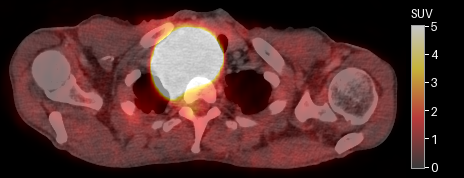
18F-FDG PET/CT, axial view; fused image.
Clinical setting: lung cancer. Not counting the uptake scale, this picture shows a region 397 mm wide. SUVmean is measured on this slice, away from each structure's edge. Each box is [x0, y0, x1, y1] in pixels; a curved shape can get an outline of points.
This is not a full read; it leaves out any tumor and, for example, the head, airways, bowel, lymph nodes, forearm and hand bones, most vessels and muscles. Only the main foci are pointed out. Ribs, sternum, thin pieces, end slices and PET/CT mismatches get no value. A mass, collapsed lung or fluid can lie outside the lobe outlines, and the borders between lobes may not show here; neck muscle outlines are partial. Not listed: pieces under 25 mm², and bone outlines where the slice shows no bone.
The slice passes through the thoracic inlet.
Left upper lobe, [226, 70, 270, 112], SUVmean 0.5. Right upper lobe at [134, 76, 164, 112]. The left thyroid lobe is at [216, 26, 241, 50]. Right thyroid lobe at [198, 20, 215, 45]. The left deep back muscles are at [203, 122, 233, 148], SUVmean 1.0. The right deep back muscles are at [163, 122, 193, 148], SUVmean 1.0. Left clavicle, [254, 39, 285, 76], SUVmean 0.5. Right clavicle: [139, 24, 172, 48]. The left humerus is at [328, 68, 377, 124], SUVmean 0.5. Right humerus, [31, 49, 73, 91], SUVmean 0.3. The left scapula is at [295, 91, 337, 121] and [336, 132, 363, 152], SUVmean 0.8. Right scapula, [45, 77, 102, 109] and [49, 112, 66, 142], SUVmean 0.8. Vertebrae (parts of two levels) at [185, 78, 215, 101] and [182, 107, 191, 111] and outline 180,110 191,112 197,118 219,110 218,115 205,122 199,138 199,151 192,151 196,141 194,122 180,114 and [163, 119, 179, 131] and [226, 121, 236, 128]. The right ribs are at [126, 70, 139, 84] and [122, 102, 135, 114] and [154, 121, 161, 128]. Left ribs: [263, 73, 278, 86] and [269, 101, 284, 112] and [237, 119, 255, 126].
An area of increased uptake lies in the chest, near the midline, next to the spine and the right clavicle, covering [150, 24, 223, 114]; peak above SUV 5, the top of the scale.